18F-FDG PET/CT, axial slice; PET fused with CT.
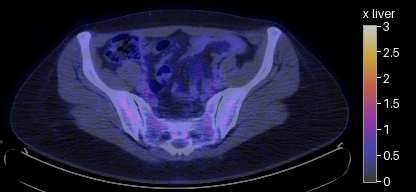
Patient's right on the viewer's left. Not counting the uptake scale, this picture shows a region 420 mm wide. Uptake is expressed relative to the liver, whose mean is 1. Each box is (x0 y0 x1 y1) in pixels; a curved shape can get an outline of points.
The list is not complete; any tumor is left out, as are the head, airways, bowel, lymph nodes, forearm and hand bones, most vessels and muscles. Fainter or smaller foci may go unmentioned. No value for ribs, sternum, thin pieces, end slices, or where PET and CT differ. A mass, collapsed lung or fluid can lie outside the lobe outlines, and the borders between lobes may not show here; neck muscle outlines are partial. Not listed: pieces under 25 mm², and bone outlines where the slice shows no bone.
The slice passes through the pelvis.
Left iliac artery: (212 68 215 74). Left iliac vein at (212 79 221 88). The right iliac vein is at (137 81 145 90). The left deep back muscles are at (193 150 205 157). The right deep back muscles are at (152 148 174 158). The left gluteus maximus is at outline 274,105 280,105 284,111 279,122 228,150 217,151 241,124, mean uptake 0.3 times the liver's. Right gluteus maximus outline 73,108 85,109 108,123 135,141 145,151 146,156 139,157 82,127 71,114: mean uptake 0.3 times the liver's. Left gluteus medius outline 284,49 293,53 296,62 296,84 293,90 240,118 242,106 247,99 279,71: mean uptake 0.2 times the liver's. The right gluteus medius is at outline 63,66 83,88 112,106 118,117 116,123 87,106 68,101 61,95 58,71, mean uptake 0.3 times the liver's. Left gluteus minimus at (263 64 277 82). The right gluteus minimus is at outline 74,47 77,49 80,69 102,94 89,89 79,81 71,57. Left iliopsoas (216 41 267 87): mean uptake 0.3 times the liver's. Right iliopsoas, (92 57 142 90), mean uptake 0.3 times the liver's. The left ilium is at outline 271,27 278,29 280,34 273,48 270,69 244,96 234,124 222,137 216,127 221,93 228,88 242,87 257,75 265,61 267,30, mean uptake 0.6 times the liver's. The right ilium is at outline 82,32 89,34 88,53 96,75 112,89 133,95 142,126 137,139 124,129 110,97 85,75 83,56 77,40 77,35, mean uptake 0.7 times the liver's. Sacrum, (135 94 220 154), mean uptake 0.7 times the liver's.